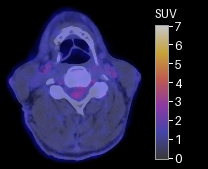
FDG PET/CT, axial view; PET fused with CT.
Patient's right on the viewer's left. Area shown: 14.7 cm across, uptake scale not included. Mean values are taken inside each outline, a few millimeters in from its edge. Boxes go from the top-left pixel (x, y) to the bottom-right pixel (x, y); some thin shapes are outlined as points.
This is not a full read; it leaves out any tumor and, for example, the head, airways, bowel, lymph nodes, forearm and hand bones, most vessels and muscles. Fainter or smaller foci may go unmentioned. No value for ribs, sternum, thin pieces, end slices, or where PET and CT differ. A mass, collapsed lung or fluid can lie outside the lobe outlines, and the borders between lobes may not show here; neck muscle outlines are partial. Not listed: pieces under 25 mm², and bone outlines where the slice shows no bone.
The slice passes through the middle of the neck.
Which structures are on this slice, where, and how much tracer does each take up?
Cervical vertebrae (parts of two levels): (65, 66) to (89, 86) and (92, 83) to (105, 89) and (51, 86) to (62, 91) and outline (106, 87) (101, 96) (92, 96) (86, 102) (81, 113) (67, 99) (56, 98) (51, 94) (51, 92) (63, 92) (71, 99) (80, 102) (92, 90).